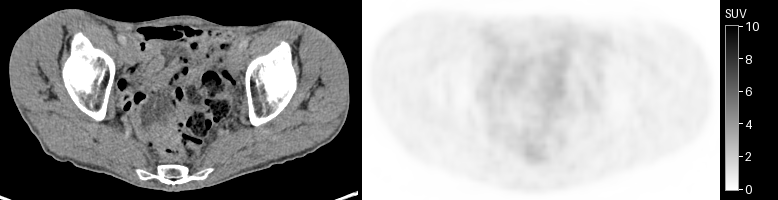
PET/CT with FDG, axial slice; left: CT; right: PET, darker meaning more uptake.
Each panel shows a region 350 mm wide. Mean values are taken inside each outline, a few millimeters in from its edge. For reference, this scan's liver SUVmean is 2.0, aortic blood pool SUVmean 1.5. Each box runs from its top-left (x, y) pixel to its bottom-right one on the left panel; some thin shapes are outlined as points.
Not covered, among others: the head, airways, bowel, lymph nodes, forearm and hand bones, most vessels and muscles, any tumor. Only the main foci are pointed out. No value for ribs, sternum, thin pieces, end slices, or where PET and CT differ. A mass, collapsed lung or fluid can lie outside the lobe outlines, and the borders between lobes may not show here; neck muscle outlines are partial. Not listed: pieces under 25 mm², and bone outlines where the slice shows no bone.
The slice passes through the pelvis.
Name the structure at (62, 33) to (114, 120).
Right ilium and acetabulum, SUVmean 0.5.
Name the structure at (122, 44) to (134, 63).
Right external iliac or femoral vein.
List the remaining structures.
Left gluteus maximus: outline (327, 119) (332, 119) (334, 124) (320, 140) (270, 156) (235, 172) (221, 172) (236, 156) (269, 137) (291, 133); SUVmean 0.6
Left external iliac or femoral vein: (229, 47) to (241, 73)
Left gluteus medius: outline (319, 41) (332, 48) (340, 64) (345, 91) (342, 107) (332, 118) (279, 129) (279, 125) (309, 103) (323, 84) (321, 65) (312, 52); SUVmean 0.6
Right gluteus maximus: outline (29, 108) (54, 114) (86, 131) (131, 165) (134, 180) (122, 178) (105, 164) (53, 146) (30, 121); SUVmean 0.6
Right gluteus minimus: outline (52, 30) (58, 31) (55, 58) (61, 81) (74, 106) (64, 103) (56, 95) (39, 63) (42, 45); SUVmean 0.6
Left external iliac or femoral artery: (238, 37) to (248, 50)
Right gluteus medius: (12, 28) to (52, 110); SUVmean 0.6
Right external iliac or femoral artery: (118, 34) to (126, 44)
Left ilium and acetabulum: (246, 42) to (295, 124); SUVmean 0.5
Right iliopsoas: (69, 14) to (118, 56); SUVmean 0.7
Left gluteus minimus: outline (303, 41) (311, 44) (314, 81) (300, 106) (291, 115) (278, 120) (298, 86) (301, 73) (299, 45); SUVmean 0.6
Left iliopsoas: (247, 24) to (294, 56); SUVmean 0.7
Sacrum: (136, 165) to (211, 184); SUVmean 0.7